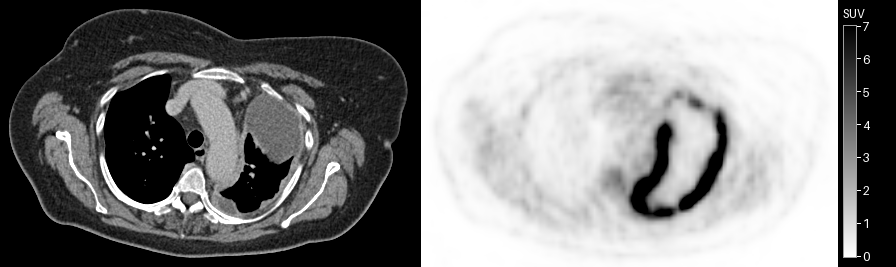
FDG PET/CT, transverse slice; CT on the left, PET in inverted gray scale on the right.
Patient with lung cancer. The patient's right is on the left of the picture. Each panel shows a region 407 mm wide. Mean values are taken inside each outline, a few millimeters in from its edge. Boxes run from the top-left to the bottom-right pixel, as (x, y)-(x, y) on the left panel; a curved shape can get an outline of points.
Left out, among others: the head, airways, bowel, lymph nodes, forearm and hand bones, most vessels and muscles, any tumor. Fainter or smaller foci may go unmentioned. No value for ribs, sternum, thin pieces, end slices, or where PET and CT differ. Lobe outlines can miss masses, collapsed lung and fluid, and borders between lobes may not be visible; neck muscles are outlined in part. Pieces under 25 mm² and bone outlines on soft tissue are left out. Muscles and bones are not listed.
Thoracic level.
| Structure | Location | Uptake |
|---|---|---|
| left upper lobe | (232, 143)-(283, 204) | - |
| right upper lobe | (104, 75)-(194, 203) | SUVmean about 0.6 |
| aorta | (193, 92)-(238, 183) | SUVmean about 1.7 |
An area of increased uptake lies in the chest, left of the midline, next to the left upper lobe and the aorta, covering (207, 108)-(308, 218); peak over SUV 7, where the scale ends. A focus of increased uptake lies in the chest, left of the midline, next to a left rib, at (267, 94)-(283, 109); peak SUV 5.5 in this picture. There is a focus of increased uptake in the chest, left of the midline (peak SUV 3.6 in this picture), at (254, 91)-(261, 97).